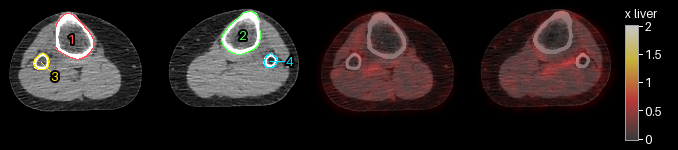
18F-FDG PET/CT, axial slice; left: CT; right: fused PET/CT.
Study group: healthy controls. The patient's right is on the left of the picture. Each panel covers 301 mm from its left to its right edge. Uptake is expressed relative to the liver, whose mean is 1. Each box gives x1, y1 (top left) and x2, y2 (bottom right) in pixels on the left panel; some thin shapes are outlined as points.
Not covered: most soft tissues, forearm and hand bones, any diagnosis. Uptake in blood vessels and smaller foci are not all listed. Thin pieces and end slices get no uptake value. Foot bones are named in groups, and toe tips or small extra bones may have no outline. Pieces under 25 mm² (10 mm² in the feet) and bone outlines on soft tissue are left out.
Lower legs.
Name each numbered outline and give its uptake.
1: right tibia, mean uptake 0.1 times the liver's
2: left tibia, mean uptake 0.1 times the liver's
3: right fibula
4: left fibula